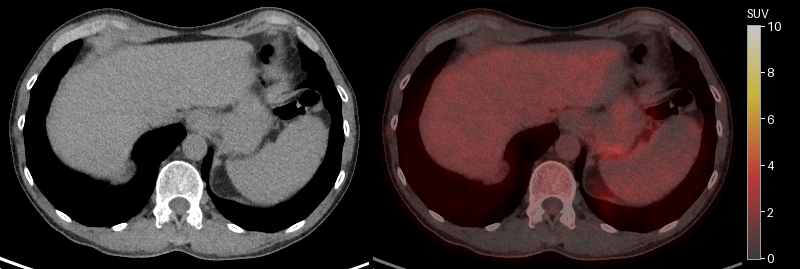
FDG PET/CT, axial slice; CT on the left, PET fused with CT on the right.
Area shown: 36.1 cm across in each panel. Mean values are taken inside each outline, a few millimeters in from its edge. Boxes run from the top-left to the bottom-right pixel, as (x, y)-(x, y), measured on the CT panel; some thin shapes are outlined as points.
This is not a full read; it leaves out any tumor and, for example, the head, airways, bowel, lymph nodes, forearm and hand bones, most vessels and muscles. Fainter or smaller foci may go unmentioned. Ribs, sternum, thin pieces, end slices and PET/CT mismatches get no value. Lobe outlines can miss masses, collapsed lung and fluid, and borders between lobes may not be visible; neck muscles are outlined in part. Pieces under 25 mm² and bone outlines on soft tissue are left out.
Level of the lung bases and upper abdomen.
The liver is at (46, 40)-(254, 175), SUVmean 1.6. The left lower lobe is at outline (314, 76) (331, 79) (341, 99) (341, 161) (334, 183) (311, 212) (296, 223) (278, 230) (238, 226) (215, 206) (208, 188) (225, 201) (267, 210) (290, 201) (304, 190) (325, 161) (332, 114) (319, 90) (302, 86) and (202, 151)-(211, 181), SUVmean 0.7. The right lower lobe is at outline (75, 40) (80, 40) (79, 47) (57, 80) (44, 116) (48, 147) (63, 167) (112, 187) (124, 185) (138, 172) (137, 160) (132, 156) (138, 140) (171, 125) (179, 125) (185, 131) (184, 138) (157, 165) (153, 189) (141, 209) (127, 220) (111, 226) (89, 226) (57, 209) (41, 192) (26, 163) (23, 128) (32, 87) (49, 60), SUVmean 0.7. The left upper lobe is at (300, 45)-(330, 79). Spleen (226, 116)-(325, 203): SUVmean 1.3. The stomach is at (209, 93)-(271, 153), SUVmean 1.5. Aorta (182, 134)-(207, 159): SUVmean 1.1. Inferior vena cava, (145, 110)-(164, 124), SUVmean 1.3. Left deep back muscles (186, 221)-(261, 251): SUVmean 0.4. Right deep back muscles (108, 220)-(173, 247): SUVmean 0.3. Vertebrae (parts of two levels) (153, 161)-(201, 228) and (187, 216)-(194, 224): SUVmean 1.5. Right ribs at (27, 75)-(36, 89) and (18, 115)-(24, 129) and (25, 168)-(32, 184) and (57, 211)-(70, 221) and (113, 223)-(125, 230). Left ribs at (337, 86)-(347, 101) and (343, 121)-(348, 135) and (335, 171)-(343, 187) and (287, 222)-(303, 231) and (228, 224)-(242, 232).